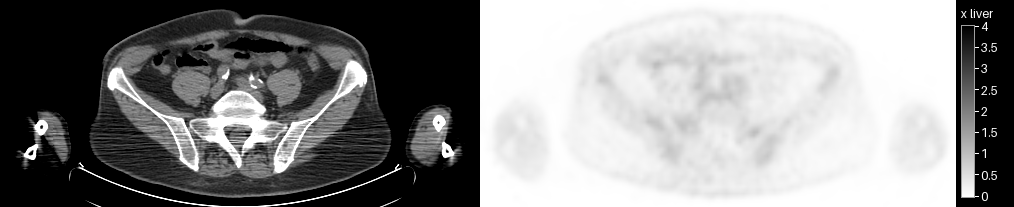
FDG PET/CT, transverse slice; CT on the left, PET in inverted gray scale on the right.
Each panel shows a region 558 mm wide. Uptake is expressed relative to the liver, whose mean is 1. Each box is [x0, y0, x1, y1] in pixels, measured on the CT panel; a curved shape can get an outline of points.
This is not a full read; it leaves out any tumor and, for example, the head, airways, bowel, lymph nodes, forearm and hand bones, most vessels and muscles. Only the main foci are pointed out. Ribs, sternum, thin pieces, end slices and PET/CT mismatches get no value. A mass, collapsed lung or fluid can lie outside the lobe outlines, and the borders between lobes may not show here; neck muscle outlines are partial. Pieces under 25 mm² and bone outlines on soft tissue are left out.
Pelvis.
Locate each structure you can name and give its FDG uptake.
[{"structure": "left iliac artery", "location": "[249, 75, 263, 88]"}, {"structure": "right iliac artery", "location": "[217, 65, 228, 79]"}, {"structure": "left iliac vein", "location": "[235, 77, 261, 99]"}, {"structure": "right iliac vein", "location": "[211, 81, 223, 97]"}, {"structure": "left deep back muscles", "location": "[243, 150, 270, 177]", "uptake": "mean uptake 0.3 times the liver's"}, {"structure": "right deep back muscles", "location": "[201, 148, 232, 176]", "uptake": "mean uptake 0.4 times the liver's"}, {"structure": "left gluteus medius", "location": "outline 355,88 360,89 360,96 347,120 317,147 302,152 300,146 310,129", "uptake": "mean uptake 0.3 times the liver's"}, {"structure": "right gluteus medius", "location": "outline 116,92 163,125 171,135 175,149 170,151 138,128 116,102", "uptake": "mean uptake 0.4 times the liver's"}, {"structure": "left psoas", "location": "[267, 71, 299, 103]", "uptake": "mean uptake 0.3 times the liver's"}, {"structure": "left iliacus", "location": "outline 339,78 336,91 321,107 303,118 295,116 298,111 331,88"}, {"structure": "right psoas", "location": "[173, 71, 209, 102]", "uptake": "mean uptake 0.4 times the liver's"}, {"structure": "right iliacus", "location": "outline 141,92 171,107 177,113 171,114 159,110 146,101"}, {"structure": "left ilium", "location": "outline 350,61 357,63 364,71 364,84 356,85 332,102 307,127 294,150 292,160 282,171 276,172 275,154 290,126 294,122 313,117 334,97", "uptake": "mean uptake 0.7 times the liver's"}, {"structure": "right ilium", "location": "outline 117,67 148,105 164,115 183,120 197,152 196,170 180,159 174,136 164,121 128,95 108,86 109,75", "uptake": "mean uptake 0.7 times the liver's"}, {"structure": "sacrum", "location": "outline 217,115 246,118 257,115 285,128 274,139 255,142 242,152 252,129 246,124 225,125 222,132 240,155 240,163 237,164 218,142 204,139 190,127 191,120", "uptake": "mean uptake 0.7 times the liver's"}, {"structure": "vertebra", "location": "[214, 91, 264, 112]", "uptake": "mean uptake 0.8 times the liver's"}]